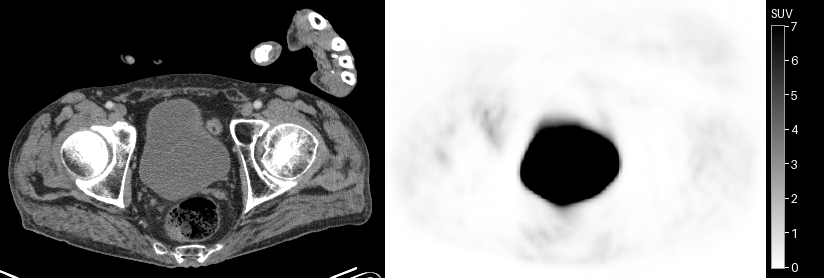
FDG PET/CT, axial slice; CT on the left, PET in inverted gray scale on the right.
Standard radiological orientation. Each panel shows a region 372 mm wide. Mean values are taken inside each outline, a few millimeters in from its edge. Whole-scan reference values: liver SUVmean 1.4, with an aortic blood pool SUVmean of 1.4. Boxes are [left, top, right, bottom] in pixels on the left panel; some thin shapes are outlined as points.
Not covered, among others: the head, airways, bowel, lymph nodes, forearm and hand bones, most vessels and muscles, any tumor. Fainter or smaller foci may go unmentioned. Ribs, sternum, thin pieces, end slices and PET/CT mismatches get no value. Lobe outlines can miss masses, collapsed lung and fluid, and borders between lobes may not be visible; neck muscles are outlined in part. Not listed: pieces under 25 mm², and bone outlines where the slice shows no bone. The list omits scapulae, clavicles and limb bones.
Pelvis.
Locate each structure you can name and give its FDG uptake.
Left iliac artery: [253, 99, 261, 108]. The right iliac artery is at [105, 101, 113, 109]. Left iliac vein at [240, 103, 253, 115]. Right iliac vein at [114, 104, 126, 117]. The left gluteus maximus is at outline 353,189 361,195 360,206 353,211 313,218 267,235 244,248 230,246 233,236 254,219 285,204, SUVmean 0.2. Right gluteus maximus, [28, 204, 150, 252], SUVmean 0.1. Right gluteus medius, [14, 143, 44, 198], SUVmean 0.5. Right gluteus minimus, [39, 156, 75, 191], SUVmean 0.2. Left iliopsoas [262, 99, 295, 120]: SUVmean 0.1. Right iliopsoas, [73, 98, 109, 123], SUVmean 1.0. Left hip bone, outline 233,119 260,119 269,124 253,147 256,162 277,175 293,178 296,183 247,211 247,173 231,134, SUVmean 0.0. The right hip bone is at [77, 123, 135, 206], SUVmean 0.3. The coccyx or lowest sacrum is at [173, 244, 221, 262] and [154, 243, 166, 254].
There is also increased uptake at [135, 122, 234, 207] (peak above SUV 7, the top of the scale).